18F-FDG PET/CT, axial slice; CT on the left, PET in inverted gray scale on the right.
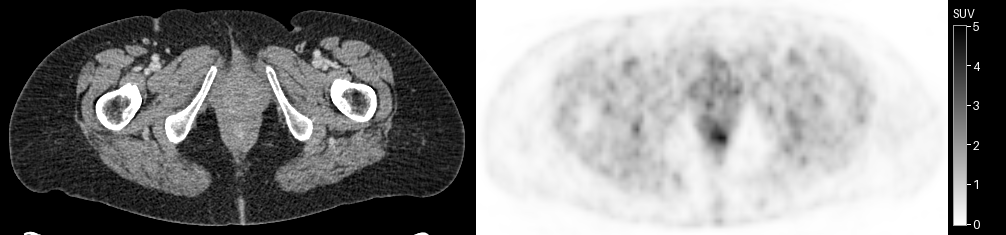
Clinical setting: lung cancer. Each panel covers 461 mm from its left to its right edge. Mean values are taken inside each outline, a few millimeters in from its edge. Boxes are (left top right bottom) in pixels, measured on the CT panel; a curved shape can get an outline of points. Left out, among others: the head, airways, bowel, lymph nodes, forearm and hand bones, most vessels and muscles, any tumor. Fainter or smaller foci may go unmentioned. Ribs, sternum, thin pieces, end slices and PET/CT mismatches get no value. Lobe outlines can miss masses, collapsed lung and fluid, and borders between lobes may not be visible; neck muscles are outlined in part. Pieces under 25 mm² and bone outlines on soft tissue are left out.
Pelvic level.
The left gluteus maximus is at (280 133 383 190), SUVmean about 0.9. Right gluteus maximus (95 137 206 193): SUVmean about 1.1. Left iliopsoas at (329 71 342 82). The right iliopsoas is at (126 73 142 85). The left inferior pubic (ischiopubic) ramus and ischium are at outline 266,66 274,71 289,105 311,120 308,138 298,139 290,132 283,109 267,79, SUVmean about 1.1. Right inferior pubic (ischiopubic) ramus and ischium outline 212,66 215,66 214,78 185,138 170,141 166,133 167,117 180,113 195,99: SUVmean about 1.0. The left femur is at (331 79 376 122), SUVmean about 0.9. Right femur, (95 83 141 130), SUVmean about 0.9.